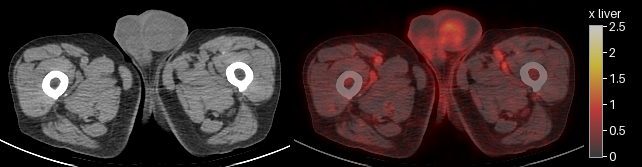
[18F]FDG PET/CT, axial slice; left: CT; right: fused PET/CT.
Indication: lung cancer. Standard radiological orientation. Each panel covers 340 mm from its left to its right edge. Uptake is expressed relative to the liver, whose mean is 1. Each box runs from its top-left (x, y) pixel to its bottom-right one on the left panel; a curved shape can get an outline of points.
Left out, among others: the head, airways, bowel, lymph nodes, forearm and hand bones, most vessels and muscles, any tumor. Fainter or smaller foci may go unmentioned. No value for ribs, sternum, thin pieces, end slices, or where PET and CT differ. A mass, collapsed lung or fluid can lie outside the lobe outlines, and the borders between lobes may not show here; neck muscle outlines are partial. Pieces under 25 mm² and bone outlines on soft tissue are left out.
Upper thighs.
Outlined structures:
- Left gluteus maximus: (216, 108) to (253, 141); mean uptake 0.2 times the liver's
- Right gluteus maximus: (49, 120) to (90, 143); mean uptake 0.2 times the liver's
- Left femur: (226, 62) to (253, 90); mean uptake 0.3 times the liver's
- Right femur: (42, 70) to (68, 99); mean uptake 0.3 times the liver's